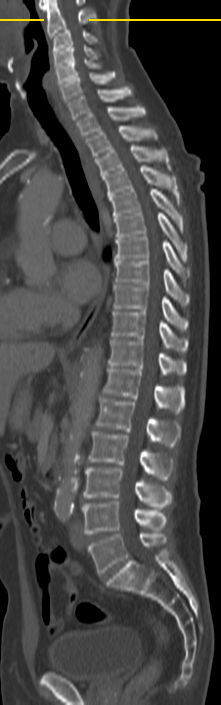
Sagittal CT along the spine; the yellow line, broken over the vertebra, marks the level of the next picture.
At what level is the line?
Level: C2.
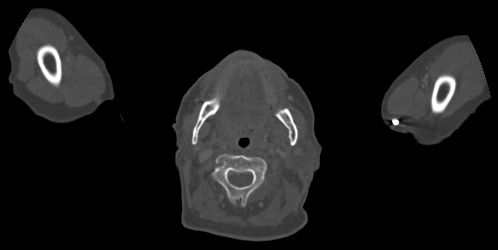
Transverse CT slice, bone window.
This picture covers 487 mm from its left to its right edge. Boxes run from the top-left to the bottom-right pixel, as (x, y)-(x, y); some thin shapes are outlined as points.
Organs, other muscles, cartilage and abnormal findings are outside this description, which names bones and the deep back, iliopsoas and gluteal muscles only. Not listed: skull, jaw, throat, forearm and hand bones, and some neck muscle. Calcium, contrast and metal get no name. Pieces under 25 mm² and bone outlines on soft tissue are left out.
On this slice:
C2: (212, 155)-(266, 205)
Left humerus: (431, 73)-(455, 114)
Right humerus: (37, 43)-(61, 88)